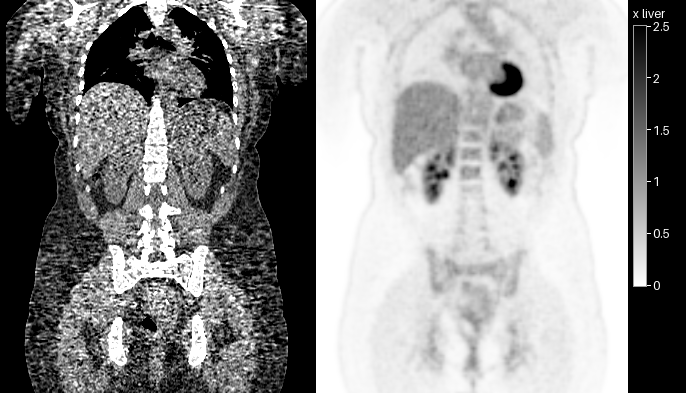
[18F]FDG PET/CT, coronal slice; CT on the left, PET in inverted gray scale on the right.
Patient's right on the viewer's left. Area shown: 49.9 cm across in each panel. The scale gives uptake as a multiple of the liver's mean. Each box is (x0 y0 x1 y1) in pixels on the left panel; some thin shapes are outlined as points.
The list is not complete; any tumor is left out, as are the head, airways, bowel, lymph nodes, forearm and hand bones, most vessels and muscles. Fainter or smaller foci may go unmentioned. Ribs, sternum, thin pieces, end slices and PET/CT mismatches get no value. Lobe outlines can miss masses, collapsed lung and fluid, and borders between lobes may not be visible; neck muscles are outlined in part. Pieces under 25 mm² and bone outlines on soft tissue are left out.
The plane lies in the middle of the trunk.
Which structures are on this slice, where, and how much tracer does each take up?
| Structure | Location | Uptake |
|---|---|---|
| right adrenal gland | (138 135 140 143) | - |
| left kidney | (173 139 211 200) | mean uptake 1.3 times the liver's |
| right kidney | (104 145 137 204) | mean uptake 1.4 times the liver's |
| liver | (77 84 145 179) | here 1.0 times the whole liver's mean |
| left lower lobe | (201 75 232 109) and (179 98 193 108) | mean uptake 0.3 times the liver's |
| right lower lobe | (83 62 153 103) | mean uptake 0.3 times the liver's |
| right middle lobe | (86 57 134 68) | - |
| left upper lobe | (169 9 230 78) | mean uptake 0.4 times the liver's |
| right upper lobe | (87 7 151 59) | mean uptake 0.3 times the liver's |
| spleen | (204 113 235 166) | mean uptake 0.6 times the liver's |
| stomach | (177 101 215 134) | mean uptake 0.8 times the liver's |
| myocardium | (183 69 203 94) | above 2.5 times the liver's mean, the top of the scale |
| left atrium | (150 59 184 83) | mean uptake 0.8 times the liver's |
| aorta | (165 98 177 127) and (166 28 179 42) | mean uptake 0.8 times the liver's |
| pulmonary artery | (135 51 149 58) and (175 38 184 46) | - |
| left deep back muscles | (177 227 187 239) | - |
| left gluteus maximus | (214 280 250 392) | mean uptake 0.2 times the liver's |
| right gluteus maximus | (60 270 95 392) | mean uptake 0.2 times the liver's |
| left gluteus medius | (205 254 224 316) | mean uptake 0.2 times the liver's |
| right gluteus medius | (94 251 111 303) | mean uptake 0.2 times the liver's |
| left psoas | (168 166 184 203) | mean uptake 0.2 times the liver's |
| right psoas | (126 167 142 212) | mean uptake 0.2 times the liver's |
| left hip bone | (188 314 205 367) | mean uptake 0.6 times the liver's |
| left ilium | (186 246 207 297) | mean uptake 0.6 times the liver's |
| right hip bone | (108 317 126 366) | mean uptake 0.7 times the liver's |
| right ilium | (108 245 128 292) | mean uptake 0.7 times the liver's |
| sacrum | (124 254 192 288) | mean uptake 0.7 times the liver's |
| left scapula | (219 0 246 27) | mean uptake 0.4 times the liver's |
| right scapula | outline 68,0 74,0 79,4 92,4 79,13 73,25 65,24 65,19 73,12 73,6 | mean uptake 0.3 times the liver's |
| vertebrae (parts of 11 levels) | (147 0 166 11) and (150 12 163 22) and (151 100 161 112) and (148 113 164 127) and (145 129 166 143) and (143 147 167 162) and (143 164 166 181) and (144 185 150 194) and (161 186 165 194) and (159 202 179 222) and (140 205 151 217) and (158 220 171 245) and (136 221 153 247) and (160 238 173 253) and (136 239 142 248) and (141 246 152 253) | mean uptake 0.8 times the liver's |
| right ribs | (118 0 143 15) and (98 25 107 31) and (86 43 91 49) and (82 56 85 62) and (79 69 82 75) and (80 82 83 88) and (76 95 79 105) and (76 113 79 124) and (74 136 76 146) and (76 166 78 171) and (86 186 88 190) | - |
| left ribs | (168 0 178 3) and (185 6 196 15) and (207 23 215 28) and (222 40 226 47) and (227 54 231 62) and (230 69 234 75) and (232 82 236 90) and (233 97 236 106) and (233 114 236 124) and (235 138 238 149) and (232 166 235 172) and (221 188 223 193) | - |
Increased uptake in or close to the left kidney lies at (192 179 199 187) and (194 157 198 159); brightest of these: peak above 2.5 times the liver's mean, the top of the scale. Increased uptake in or close to the right kidney lies at (113 166 117 169), (115 185 119 193) and (119 172 130 178); highest among them: peak above 2.5 times the liver's mean, the top of the scale.